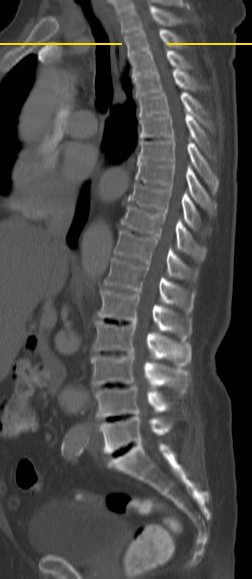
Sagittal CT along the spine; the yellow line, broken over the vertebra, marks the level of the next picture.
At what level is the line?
Level: T2.
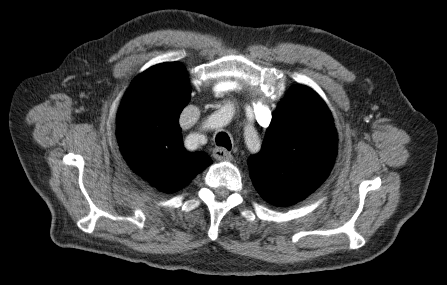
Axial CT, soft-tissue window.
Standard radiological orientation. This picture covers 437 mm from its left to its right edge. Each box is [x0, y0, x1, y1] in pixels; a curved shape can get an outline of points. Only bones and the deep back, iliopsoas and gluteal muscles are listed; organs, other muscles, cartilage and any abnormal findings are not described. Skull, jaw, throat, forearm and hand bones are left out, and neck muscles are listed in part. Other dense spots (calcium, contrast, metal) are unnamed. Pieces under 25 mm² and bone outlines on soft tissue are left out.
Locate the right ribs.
At [140, 50, 180, 70] and [193, 66, 202, 83] and [163, 197, 182, 205].
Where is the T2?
At [205, 162, 241, 190] and outline 200,193 213,197 219,203 227,202 229,197 236,199 239,196 242,199 221,217 215,239 208,235 211,211 200,198.
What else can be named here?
Right paraspinal muscles: [174, 206, 208, 236]
Right scapula: outline 69,153 79,155 83,159 82,183 94,204 115,217 132,217 136,211 139,211 143,216 141,226 129,219 115,219 103,215 95,221 93,229 89,232 78,225 79,220 88,214 89,204 79,184 79,170 74,165 67,164 63,159
Left ribs: [260, 68, 281, 97] and [294, 74, 327, 101] and outline 317,202 308,212 282,221 260,218 254,206 255,204 274,213 284,214 307,208
Left scapula: outline 375,178 379,178 380,185 365,195 354,225 364,240 360,246 351,247 345,233 292,240 301,231 329,230 342,225 358,207 360,184
Left paraspinal muscles: [222, 213, 258, 239]
Sternum: [203, 55, 261, 82]
Part of T3: [182, 200, 198, 210] and [242, 211, 255, 219] and [200, 188, 213, 196] and [229, 194, 238, 198]